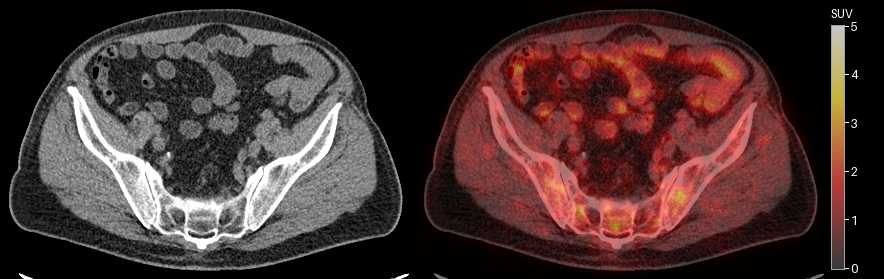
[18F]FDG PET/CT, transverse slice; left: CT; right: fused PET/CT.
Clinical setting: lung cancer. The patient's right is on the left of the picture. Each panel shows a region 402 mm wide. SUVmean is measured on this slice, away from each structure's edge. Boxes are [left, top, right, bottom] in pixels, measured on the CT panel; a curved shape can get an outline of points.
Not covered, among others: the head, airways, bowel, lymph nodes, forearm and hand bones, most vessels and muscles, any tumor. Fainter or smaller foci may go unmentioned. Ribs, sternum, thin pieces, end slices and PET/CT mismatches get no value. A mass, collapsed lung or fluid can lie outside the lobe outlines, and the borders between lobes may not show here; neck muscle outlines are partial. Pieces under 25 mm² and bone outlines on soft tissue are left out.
Pelvic level.
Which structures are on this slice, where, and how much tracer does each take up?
| Structure | Location | Uptake |
|---|---|---|
| left iliac artery | [261, 110, 272, 116] | - |
| right iliac artery | [153, 125, 160, 133] | - |
| left iliac vein | [247, 141, 260, 156] | - |
| right iliac vein | [152, 134, 165, 150] | - |
| right deep back muscles | [173, 236, 188, 243] | - |
| left gluteus maximus | outline 330,204 348,204 349,209 328,223 293,233 268,246 249,246 262,230 282,219 | SUVmean 0.8 |
| right gluteus maximus | outline 58,193 78,194 112,208 140,224 151,238 132,240 82,217 64,206 | SUVmean 0.8 |
| left gluteus medius | [282, 127, 372, 210] | SUVmean 0.9 |
| right gluteus medius | [39, 116, 123, 204] | SUVmean 0.9 |
| left gluteus minimus | outline 341,113 352,114 358,122 345,149 328,166 303,176 332,147 | SUVmean 1.0 |
| right gluteus minimus | outline 64,101 71,107 78,136 106,165 109,173 87,163 67,143 58,113 59,105 | SUVmean 0.9 |
| left iliopsoas | [256, 97, 334, 156] | SUVmean 1.0 |
| right iliopsoas | [89, 99, 154, 152] | SUVmean 1.0 |
| left ilium | outline 336,104 340,107 334,135 325,155 289,185 265,221 257,229 252,229 249,205 261,180 261,171 279,157 300,150 | SUVmean 1.6 |
| right ilium | outline 69,87 77,88 101,135 113,147 138,157 145,165 146,181 155,202 154,218 146,226 130,206 109,165 79,135 | SUVmean 1.6 |
| sacrum | outline 147,167 160,176 163,189 175,198 214,201 216,204 223,202 217,219 221,227 229,224 236,215 226,202 237,198 246,189 249,177 260,171 260,178 249,198 248,229 240,237 221,235 203,249 180,233 162,233 153,224 158,211 | SUVmean 1.9 |